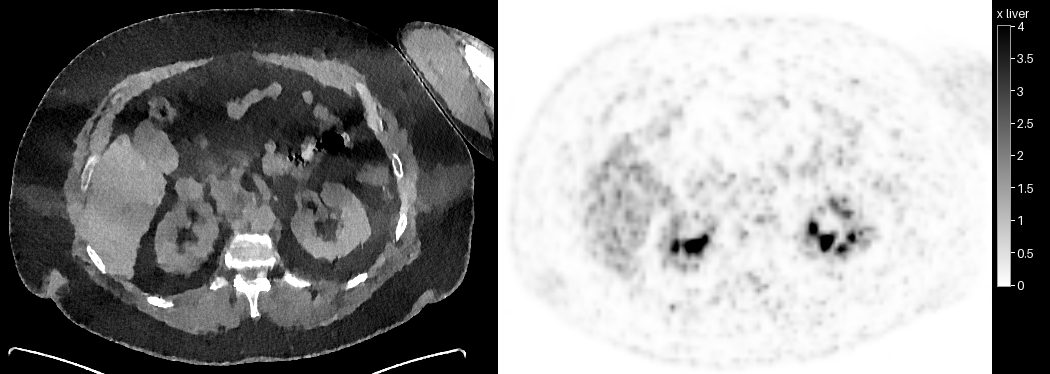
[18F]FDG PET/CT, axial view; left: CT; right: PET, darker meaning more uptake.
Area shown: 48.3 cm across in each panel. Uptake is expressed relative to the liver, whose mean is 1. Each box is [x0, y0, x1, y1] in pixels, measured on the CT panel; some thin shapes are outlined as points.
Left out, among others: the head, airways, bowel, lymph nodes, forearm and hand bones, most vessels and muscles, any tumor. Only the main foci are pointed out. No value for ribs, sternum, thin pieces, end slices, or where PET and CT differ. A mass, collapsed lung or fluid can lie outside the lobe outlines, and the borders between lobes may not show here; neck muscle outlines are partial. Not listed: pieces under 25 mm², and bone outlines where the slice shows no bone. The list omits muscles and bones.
Abdominal level.
[{"structure": "gallbladder", "location": "[132, 123, 176, 169]", "uptake": "mean uptake 0.3 times the liver's"}, {"structure": "left kidney", "location": "[292, 183, 371, 258]", "uptake": "mean uptake 1.5 times the liver's"}, {"structure": "right kidney", "location": "[154, 204, 217, 271]", "uptake": "mean uptake 1.6 times the liver's"}, {"structure": "liver", "location": "[86, 134, 164, 277]", "uptake": "mean uptake on this slice 1.0 times the whole liver's mean"}, {"structure": "pancreas", "location": "[209, 169, 239, 199]", "uptake": "mean uptake 0.6 times the liver's"}, {"structure": "aorta", "location": "[249, 204, 276, 229]", "uptake": "mean uptake 0.8 times the liver's"}, {"structure": "inferior vena cava", "location": "[217, 195, 237, 212]", "uptake": "mean uptake 0.5 times the liver's"}]
Increased uptake in or close to the left kidney lies at [309, 219, 337, 252], [333, 199, 353, 218] and [337, 230, 358, 254]; highest among them: peak above 4 times the liver's mean, the top of the scale. Increased uptake in or close to the right kidney lies at [171, 233, 211, 256]; peak above 4 times the liver's mean, the top of the scale.